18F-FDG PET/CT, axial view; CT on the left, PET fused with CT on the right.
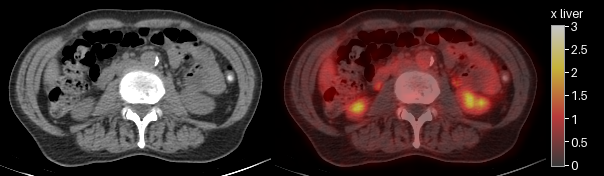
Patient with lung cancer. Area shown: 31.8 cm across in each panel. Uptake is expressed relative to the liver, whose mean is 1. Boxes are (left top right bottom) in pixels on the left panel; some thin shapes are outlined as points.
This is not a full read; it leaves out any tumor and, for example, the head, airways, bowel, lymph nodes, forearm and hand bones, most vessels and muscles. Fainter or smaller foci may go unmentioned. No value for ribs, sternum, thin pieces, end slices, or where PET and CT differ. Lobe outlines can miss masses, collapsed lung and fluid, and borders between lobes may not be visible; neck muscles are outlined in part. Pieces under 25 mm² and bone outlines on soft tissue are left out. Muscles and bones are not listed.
Abdomen.
| Structure | Location | Uptake |
|---|---|---|
| left kidney | (183 91 214 113) | mean uptake 1.7 times the liver's |
| right kidney | (72 99 94 118) | mean uptake 1.8 times the liver's |
| liver | (43 59 59 86) | mean uptake on this slice 0.9 times the whole liver's mean |
| aorta | (141 51 158 67) | mean uptake 0.8 times the liver's |
On PET there is increased uptake at (192 95 197 104), in or next to the left kidney (peak uptake 2.3 times the liver's mean). On PET there is increased uptake at (79 104 85 109), in or next to the right kidney (peak uptake 2.3 times the liver's mean).